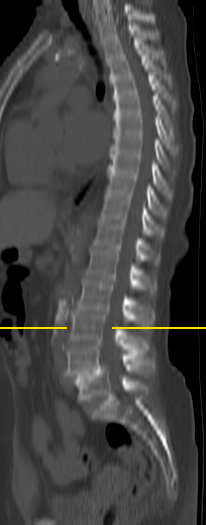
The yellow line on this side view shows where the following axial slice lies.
The slice is at L3.
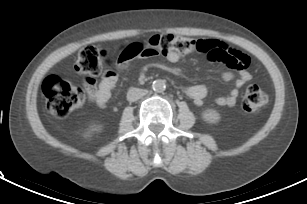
Axial CT, soft-tissue window.
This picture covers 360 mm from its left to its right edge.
Tissue areas on this L3 slice:
Subcutaneous fat: 166 cm², mean density -100 HU
Visceral fat: 162 cm², mean density -94 HU
Skeletal muscle: 113 cm², mean density 20 HU